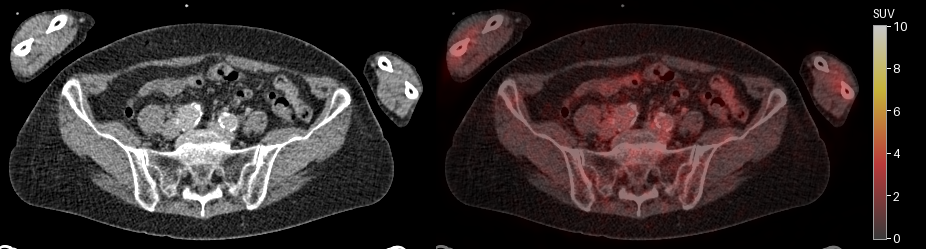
[18F]FDG PET/CT, transverse slice; CT on the left, PET fused with CT on the right.
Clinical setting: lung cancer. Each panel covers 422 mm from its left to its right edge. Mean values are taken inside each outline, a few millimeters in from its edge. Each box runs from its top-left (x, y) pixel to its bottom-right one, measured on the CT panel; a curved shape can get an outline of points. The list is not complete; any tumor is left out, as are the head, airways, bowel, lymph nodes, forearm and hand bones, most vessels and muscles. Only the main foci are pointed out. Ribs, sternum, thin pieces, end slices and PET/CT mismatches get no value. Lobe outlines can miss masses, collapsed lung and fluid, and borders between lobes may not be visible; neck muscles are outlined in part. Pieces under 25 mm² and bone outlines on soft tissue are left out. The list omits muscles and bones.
Pelvis.
[{"structure": "left iliac artery", "location": "(219, 113) to (239, 130)", "uptake": "SUVmean 2.0"}, {"structure": "right iliac artery", "location": "(174, 103) to (201, 124)", "uptake": "SUVmean 1.8"}, {"structure": "left iliac vein", "location": "(208, 122) to (236, 141)"}, {"structure": "right iliac vein", "location": "(162, 122) to (179, 138)"}]